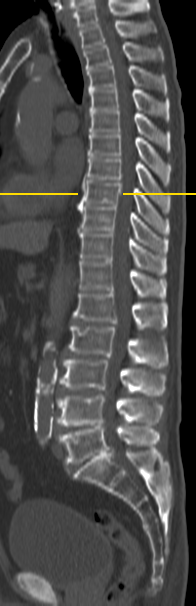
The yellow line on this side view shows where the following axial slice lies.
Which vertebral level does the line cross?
Level: T9.
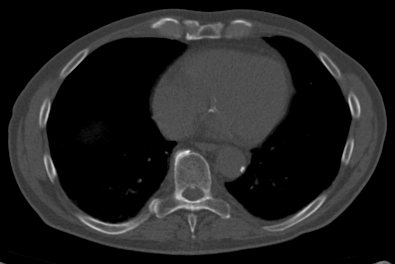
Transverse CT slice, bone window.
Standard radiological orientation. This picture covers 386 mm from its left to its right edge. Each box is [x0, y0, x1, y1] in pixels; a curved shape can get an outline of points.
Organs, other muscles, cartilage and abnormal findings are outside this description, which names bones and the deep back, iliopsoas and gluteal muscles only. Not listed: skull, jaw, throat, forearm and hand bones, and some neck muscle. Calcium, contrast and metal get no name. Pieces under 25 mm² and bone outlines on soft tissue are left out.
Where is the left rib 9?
Outline 319,197 324,197 321,205 299,222 278,231 263,228 290,220.
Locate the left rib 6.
At [320, 52, 341, 79].
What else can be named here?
Right rib 6: [60, 49, 87, 77]
Part of T8: [188, 213, 196, 231]
Left paraspinal muscles: [198, 215, 247, 239]
Right paraspinal muscles: [143, 215, 187, 237]
T9: [155, 150, 228, 217]
Left rib 7: [348, 93, 359, 119]
Left rib 8: [342, 140, 353, 165]
Right rib 8: [45, 155, 56, 183]
Right rib 7: [40, 100, 50, 128]
Right rib 9: outline 148,213 147,219 139,225 117,234 92,228 78,217 80,215 93,218 106,224 122,224 and [149, 200, 157, 212]
Sternum: [187, 22, 221, 39]